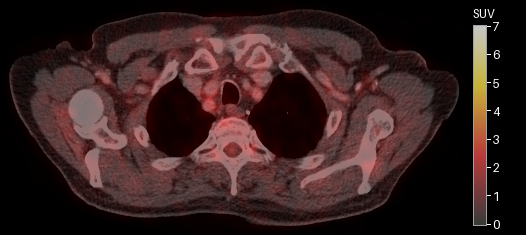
[18F]FDG PET/CT, transverse slice; fused image.
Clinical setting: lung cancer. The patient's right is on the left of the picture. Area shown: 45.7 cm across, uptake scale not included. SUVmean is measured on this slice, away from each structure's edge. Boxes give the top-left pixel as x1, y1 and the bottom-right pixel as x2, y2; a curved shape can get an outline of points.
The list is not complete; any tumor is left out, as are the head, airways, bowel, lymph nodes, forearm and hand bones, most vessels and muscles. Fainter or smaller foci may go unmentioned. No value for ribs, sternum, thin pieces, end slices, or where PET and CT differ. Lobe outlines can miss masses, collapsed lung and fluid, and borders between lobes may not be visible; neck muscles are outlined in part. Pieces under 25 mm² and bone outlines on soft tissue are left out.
The slice passes through the chest.
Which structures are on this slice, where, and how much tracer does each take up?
[{"structure": "left upper lobe", "location": "x1=249 y1=73 x2=325 y2=157", "uptake": "SUVmean about 0.4"}, {"structure": "right upper lobe", "location": "x1=148 y1=79 x2=213 y2=155", "uptake": "SUVmean about 0.4"}, {"structure": "left deep back muscles", "location": "x1=240 y1=164 x2=273 y2=191", "uptake": "SUVmean about 0.7"}, {"structure": "right deep back muscles", "location": "x1=191 y1=163 x2=228 y2=189", "uptake": "SUVmean about 0.7"}, {"structure": "left clavicle", "location": "x1=246 y1=45 x2=271 y2=67", "uptake": "SUVmean about 1.2"}, {"structure": "right clavicle", "location": "x1=184 y1=48 x2=217 y2=73", "uptake": "SUVmean about 1.1"}, {"structure": "left humerus", "location": "x1=376 y1=108 x2=389 y2=114"}, {"structure": "right humerus", "location": "x1=68 y1=89 x2=104 y2=126", "uptake": "SUVmean about 0.4"}, {"structure": "left scapula", "location": "outline 374,110 389,115 393,126 390,133 375,145 376,160 368,178 369,189 358,193 363,173 355,164 308,180 355,153 365,132 367,117", "uptake": "SUVmean about 0.9"}, {"structure": "right scapula", "location": "outline 103,117 111,131 126,136 126,143 99,153 101,185 94,186 85,156 95,144 81,136 74,126 89,126", "uptake": "SUVmean about 0.8"}, {"structure": "sternum", "location": "x1=228 y1=34 x2=262 y2=59 and x1=208 y1=38 x2=225 y2=53"}, {"structure": "vertebrae (parts of two levels)", "location": "x1=214 y1=118 x2=250 y2=134 and outline 229,136 247,138 248,146 267,158 267,163 246,160 237,169 234,194 231,192 231,173 224,163 219,160 197,162 201,153 210,152 217,146 217,139", "uptake": "SUVmean about 1.3"}, {"structure": "right ribs", "location": "outline 172,61 176,61 177,64 176,75 168,82 163,83 152,94 155,84 160,80 166,67 and x1=135 y1=126 x2=148 y2=145 and x1=191 y1=130 x2=215 y2=155 and x1=152 y1=158 x2=179 y2=169"}, {"structure": "left ribs", "location": "outline 285,47 296,59 296,62 304,67 310,78 297,69 286,72 280,68 280,64 285,58 285,53 281,49 and x1=326 y1=112 x2=341 y2=135 and x1=250 y1=131 x2=265 y2=149 and x1=298 y1=155 x2=324 y2=168"}]